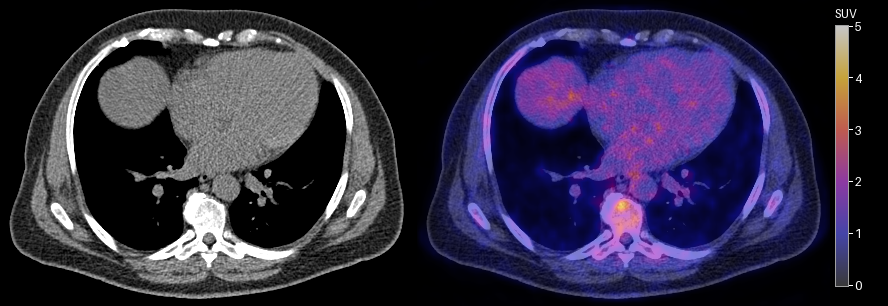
PET/CT with FDG, transverse slice; CT on the left, PET fused with CT on the right.
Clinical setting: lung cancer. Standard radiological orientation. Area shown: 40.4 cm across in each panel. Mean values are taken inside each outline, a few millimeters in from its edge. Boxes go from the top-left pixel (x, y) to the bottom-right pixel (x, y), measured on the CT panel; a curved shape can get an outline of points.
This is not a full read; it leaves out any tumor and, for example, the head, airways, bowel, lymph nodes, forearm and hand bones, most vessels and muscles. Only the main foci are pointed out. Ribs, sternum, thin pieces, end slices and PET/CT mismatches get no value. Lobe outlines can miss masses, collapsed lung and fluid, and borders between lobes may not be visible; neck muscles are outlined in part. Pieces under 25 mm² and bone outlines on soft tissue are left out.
Lower chest and upper abdomen.
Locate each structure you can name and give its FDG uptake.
Anatomy and uptake:
- Liver: (99, 58) to (168, 128); mean SUV 1.9
- Lower lobe of the left lung: (229, 153) to (341, 248); mean SUV 0.7, well below the liver
- Lower lobe of the right lung: (74, 116) to (196, 249); mean SUV 0.5, well below the liver
- Middle lobe of the right lung: outline (134, 41) (159, 42) (161, 51) (158, 54) (132, 54) (121, 63) (106, 68) (94, 90) (102, 115) (94, 127) (98, 134) (74, 134) (75, 110) (89, 76) (103, 59) and (157, 110) to (171, 131); mean SUV 0.4, well below the liver
- Upper lobe of the left lung: (271, 84) to (345, 168); mean SUV 0.6, well below the liver
- Heart muscle: outline (286, 55) (300, 58) (311, 69) (316, 81) (316, 101) (301, 134) (285, 148) (264, 154) (260, 148) (288, 132) (303, 109) (307, 84) (302, 69) (293, 63) (282, 64) (268, 74) (257, 92) (232, 117) (228, 106) (257, 70); mean SUV 1.4, below the liver
- Left atrium: (192, 124) to (258, 168); mean SUV 1.8, similar to the liver
- Right atrium: (170, 74) to (223, 139); mean SUV 1.5, below the liver
- Left ventricle: (232, 64) to (306, 147); mean SUV 1.6, below the liver
- Right ventricle: (197, 50) to (276, 106); mean SUV 1.5, below the liver
- Aorta: (212, 175) to (241, 201); mean SUV 1.5, below the liver
- Left paraspinal muscles: (214, 255) to (256, 274); mean SUV 1.1
- Right paraspinal muscles: (157, 255) to (204, 275); mean SUV 0.9
- Left scapula: (347, 190) to (365, 216)
- Right scapula: (51, 203) to (72, 228)
- Vertebrae (parts of two levels): outline (207, 196) (224, 206) (222, 240) (235, 246) (242, 257) (232, 257) (221, 249) (212, 249) (217, 238) (210, 231) (201, 236) (205, 249) (197, 249) (184, 258) (177, 257) (177, 253) (197, 237) (192, 225) (193, 210) (195, 203) and (202, 253) to (216, 261); mean SUV 2.6
- Right ribs: outline (108, 47) (85, 78) (74, 107) (72, 172) (66, 140) (69, 102) (86, 65) and (86, 216) to (116, 251) and outline (190, 230) (193, 232) (193, 237) (174, 254) (163, 258) (151, 257) (173, 244)
- Left ribs: outline (334, 79) (344, 90) (350, 105) (350, 112) (352, 113) (352, 129) (350, 132) (346, 129) (345, 112) and outline (345, 175) (341, 197) (330, 215) (325, 218) (326, 207) (333, 197) (340, 179) and outline (225, 231) (236, 240) (256, 249) (266, 252) (288, 252) (289, 250) (290, 252) (281, 257) (257, 257) (245, 253) (233, 240) (226, 238)